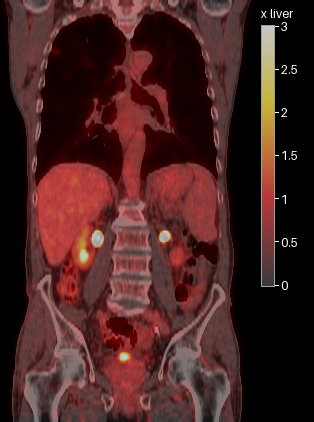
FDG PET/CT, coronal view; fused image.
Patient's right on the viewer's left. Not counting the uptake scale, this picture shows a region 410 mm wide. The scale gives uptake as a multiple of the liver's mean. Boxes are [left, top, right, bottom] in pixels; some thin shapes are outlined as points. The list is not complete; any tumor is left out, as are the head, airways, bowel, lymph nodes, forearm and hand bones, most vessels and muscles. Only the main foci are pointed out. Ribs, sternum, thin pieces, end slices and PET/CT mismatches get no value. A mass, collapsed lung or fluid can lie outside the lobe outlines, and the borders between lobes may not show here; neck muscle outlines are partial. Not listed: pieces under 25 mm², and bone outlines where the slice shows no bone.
The plane lies in the middle of the trunk.
[{"structure": "left adrenal gland", "location": "[151, 194, 158, 215]"}, {"structure": "right adrenal gland", "location": "[105, 191, 111, 208]"}, {"structure": "urinary bladder", "location": "[117, 356, 134, 362]", "uptake": "peak above 3 times the liver's mean, the top of the scale"}, {"structure": "left kidney", "location": "[169, 247, 183, 265]"}, {"structure": "right kidney", "location": "[72, 225, 94, 268]", "uptake": "mean uptake 1.9 times the liver's"}, {"structure": "liver", "location": "[38, 163, 108, 265]", "uptake": "mean uptake on this slice 1.0 times the whole liver's mean"}, {"structure": "left lower lobe", "location": "[141, 88, 216, 177] and [142, 75, 154, 83] and [159, 116, 161, 121]", "uptake": "mean uptake 0.2 times the liver's"}, {"structure": "right lower lobe", "location": "[36, 75, 123, 183] and [102, 103, 115, 121]", "uptake": "mean uptake 0.2 times the liver's"}, {"structure": "left upper lobe", "location": "[132, 13, 207, 93]", "uptake": "mean uptake 0.2 times the liver's"}, {"structure": "right upper lobe", "location": "[42, 16, 124, 99]", "uptake": "mean uptake 0.2 times the liver's"}, {"structure": "pancreas", "location": "[165, 213, 171, 215]"}, {"structure": "spleen", "location": "[182, 163, 216, 240]", "uptake": "mean uptake 0.7 times the liver's"}, {"structure": "stomach", "location": "[149, 163, 191, 199]", "uptake": "mean uptake 0.9 times the liver's"}, {"structure": "left atrium", "location": "[118, 113, 134, 130]"}, {"structure": "aorta", "location": "[122, 131, 145, 196] and [134, 50, 151, 71]", "uptake": "mean uptake 0.8 times the liver's"}, {"structure": "left iliac vein", "location": "[142, 309, 169, 333]", "uptake": "mean uptake 0.7 times the liver's"}, {"structure": "pulmonary artery", "location": "[151, 88, 166, 108]"}, {"structure": "left gluteus medius", "location": "[214, 303, 233, 365]", "uptake": "mean uptake 0.3 times the liver's"}, {"structure": "right gluteus medius", "location": "[18, 294, 44, 374]", "uptake": "mean uptake 0.3 times the liver's"}, {"structure": "left gluteus minimus", "location": "[201, 319, 215, 368]", "uptake": "mean uptake 0.3 times the liver's"}, {"structure": "right gluteus minimus", "location": "outline 45,309 52,316 55,325 55,343 50,358 41,368 34,371 34,366 37,365 44,352 47,337 43,318", "uptake": "mean uptake 0.4 times the liver's"}, {"structure": "left psoas", "location": "outline 152,231 155,234 161,255 169,272 175,300 175,318 186,316 187,313 190,313 191,316 196,316 194,321 191,324 186,324 185,327 174,327 172,316 168,315 157,296 152,268 154,252 151,246", "uptake": "mean uptake 0.3 times the liver's"}, {"structure": "right psoas", "location": "[84, 228, 110, 302]", "uptake": "mean uptake 0.3 times the liver's"}, {"structure": "right iliopsoas", "location": "[59, 303, 82, 324]", "uptake": "mean uptake 0.3 times the liver's"}, {"structure": "left ilium and acetabulum", "location": "outline 213,284 218,284 218,287 221,288 224,299 220,305 216,306 210,318 207,319 199,338 199,355 196,358 186,358 185,355 182,355 181,358 177,359 177,362 165,365 161,380 159,380 159,369 168,344 174,334 182,331 187,325 191,325 198,316 202,315 206,306 209,305", "uptake": "mean uptake 0.2 times the liver's"}, {"structure": "left inferior pubic (ischiopubic) ramus", "location": "[140, 394, 150, 408]", "uptake": "mean uptake 0.4 times the liver's"}, {"structure": "right ilium and acetabulum", "location": "outline 45,275 49,275 49,293 58,312 82,334 93,369 93,380 90,380 87,368 82,368 77,362 72,362 71,358 58,358 57,355 54,355 54,350 57,346 56,328 48,306 37,287 37,284", "uptake": "mean uptake 0.3 times the liver's"}, {"structure": "right inferior pubic (ischiopubic) ramus and ischium", "location": "[101, 394, 112, 412]", "uptake": "mean uptake 0.3 times the liver's"}, {"structure": "sacrum", "location": "[108, 303, 142, 315]"}, {"structure": "left clavicle", "location": "[168, 0, 177, 5]"}, {"structure": "right clavicle", "location": "[74, 0, 82, 5]"}, {"structure": "left femur", "location": "[168, 353, 229, 421]", "uptake": "mean uptake 0.1 times the liver's"}, {"structure": "right femur", "location": "[24, 353, 85, 421]", "uptake": "mean uptake 0.2 times the liver's"}, {"structure": "left humerus", "location": "[201, 0, 230, 15]", "uptake": "mean uptake 0.1 times the liver's"}, {"structure": "right humerus", "location": "[23, 0, 49, 12]", "uptake": "mean uptake 0.2 times the liver's"}, {"structure": "vertebrae (parts of six levels)", "location": "[100, 0, 153, 18] and [118, 22, 136, 37] and [116, 206, 145, 224] and [113, 228, 150, 249] and [113, 253, 150, 274] and [110, 278, 150, 302]", "uptake": "mean uptake 0.6 times the liver's"}, {"structure": "right ribs", "location": "[91, 0, 101, 8] and [63, 16, 74, 24] and [113, 19, 115, 24] and [51, 31, 58, 37] and [44, 44, 50, 52] and [41, 63, 47, 71] and [38, 78, 44, 87] and [37, 100, 41, 112] and [35, 125, 40, 140] and [32, 156, 36, 171] and [32, 194, 36, 205]"}, {"structure": "left ribs", "location": "[150, 3, 162, 12] and [180, 19, 190, 27] and [195, 34, 202, 43] and [202, 53, 208, 62] and [206, 69, 210, 77] and [207, 88, 213, 99] and [211, 109, 217, 121] and [214, 131, 218, 146] and [216, 159, 221, 171] and [218, 191, 222, 202]"}]
Increased uptake in or close to the right kidney lies at [80, 250, 88, 262] and [91, 231, 103, 246]; brightest of these: peak above 3 times the liver's mean, the top of the scale.
There is increased uptake at [159, 231, 169, 240] (peak above 3 times the liver's mean, the top of the scale).